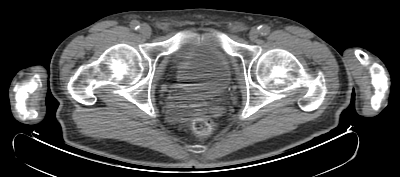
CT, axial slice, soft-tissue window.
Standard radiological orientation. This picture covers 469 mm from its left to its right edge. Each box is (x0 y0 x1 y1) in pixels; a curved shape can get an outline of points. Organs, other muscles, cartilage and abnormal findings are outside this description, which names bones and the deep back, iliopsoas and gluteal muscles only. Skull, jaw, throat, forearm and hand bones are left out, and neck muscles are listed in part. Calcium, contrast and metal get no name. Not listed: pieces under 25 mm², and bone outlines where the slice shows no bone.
Pelvis.
On this slice:
- Left pelvic bone around the acetabulum: outline 215,32 239,44 260,47 260,56 250,66 250,78 282,96 242,118 247,101 244,69 240,59 224,49 213,34
- Right pelvic bone: outline 180,32 194,35 156,62 149,89 153,115 149,115 116,92 121,87 127,87 143,78 148,72 148,61 139,50 139,45 160,43
- Coccyx or lowest sacrum: (190 145 204 152)
- Left femur: (256 49 326 110)
- Right femur: (68 44 143 104)
- Left gluteus maximus: outline 288,111 301,112 311,117 289,130 233,151 221,155 213,152 222,139 243,126
- Right gluteus maximus: (74 109 179 157)
- Left iliopsoas muscle: (266 30 294 47)
- Right iliopsoas muscle: (103 26 136 41)